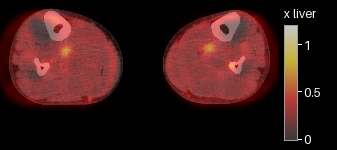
FDG PET/CT, axial view; fused image.
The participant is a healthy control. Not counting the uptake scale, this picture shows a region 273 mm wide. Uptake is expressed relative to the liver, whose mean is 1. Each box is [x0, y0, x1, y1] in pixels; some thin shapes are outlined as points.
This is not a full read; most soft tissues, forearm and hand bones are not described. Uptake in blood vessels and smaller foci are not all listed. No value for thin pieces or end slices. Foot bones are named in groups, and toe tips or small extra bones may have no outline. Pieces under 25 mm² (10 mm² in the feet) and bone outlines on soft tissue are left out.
Lower legs.
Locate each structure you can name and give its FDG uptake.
Outlined structures:
Left fibula: [229, 56, 244, 73]
Right fibula: [34, 58, 48, 75]
Left tibia: [211, 12, 239, 41]; mean uptake 0.2 times the liver's
Right tibia: [44, 10, 70, 41]; mean uptake 0.3 times the liver's